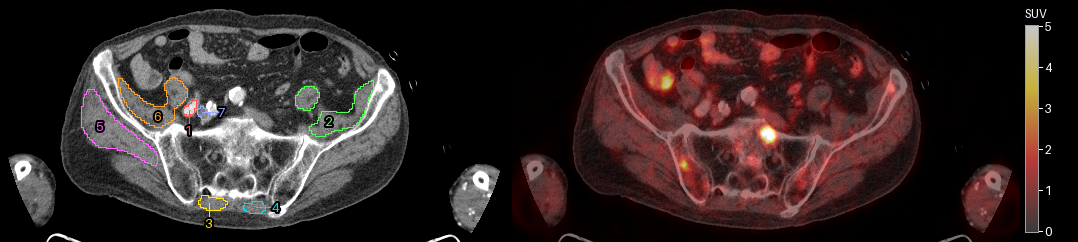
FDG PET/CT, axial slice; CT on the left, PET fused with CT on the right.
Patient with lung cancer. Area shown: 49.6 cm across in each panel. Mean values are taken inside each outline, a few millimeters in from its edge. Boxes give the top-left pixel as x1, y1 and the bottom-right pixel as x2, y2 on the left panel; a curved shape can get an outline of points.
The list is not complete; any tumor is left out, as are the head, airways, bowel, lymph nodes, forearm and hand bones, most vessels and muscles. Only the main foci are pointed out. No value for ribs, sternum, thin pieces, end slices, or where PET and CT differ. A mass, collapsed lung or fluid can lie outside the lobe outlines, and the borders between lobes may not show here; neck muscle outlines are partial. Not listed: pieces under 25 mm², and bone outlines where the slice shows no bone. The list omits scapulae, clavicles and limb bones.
The slice passes through the pelvis.
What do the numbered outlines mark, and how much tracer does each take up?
1: right iliac artery
2: left psoas and iliacus, SUVmean about 0.6
3: right deep back muscles, SUVmean about 0.7
4: left deep back muscles
5: right gluteus medius, SUVmean about 0.7
6: right iliopsoas, SUVmean about 0.7
7: right iliac vein
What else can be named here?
Left iliac artery: x1=231 y1=88 x2=243 y2=103
Left iliac vein: x1=246 y1=108 x2=274 y2=128
Left gluteus maximus: x1=300 y1=169 x2=351 y2=207; SUVmean about 0.7
Right gluteus maximus: x1=109 y1=155 x2=170 y2=202; SUVmean about 0.7
Left gluteus medius: outline 389,104 396,108 397,127 376,153 340,163 312,176 324,154 367,134; SUVmean about 0.8
Right gluteus minimus: x1=98 y1=81 x2=110 y2=105
Left hip bone: outline 380,69 390,74 394,87 374,119 367,127 321,151 297,196 280,216 271,216 269,212 275,208 272,202 275,183 280,184 284,171 297,159 304,135 312,140 328,141 356,126 368,107; SUVmean about 0.9
Right hip bone: outline 106,49 110,51 111,70 125,107 154,131 163,131 173,124 171,136 183,161 183,170 193,186 190,204 184,204 167,182 154,141 118,113 95,73 94,58; SUVmean about 1.1
Sacrum: x1=172 y1=118 x2=302 y2=199; SUVmean about 0.7 away from the focus
There is a focus of increased uptake in the sacrum (peak over SUV 5, where the scale ends), at x1=249 y1=128 x2=262 y2=140.
There is also increased uptake at x1=152 y1=78 x2=157 y2=86 (peak SUV 4.6 in this picture), outside the named organs.